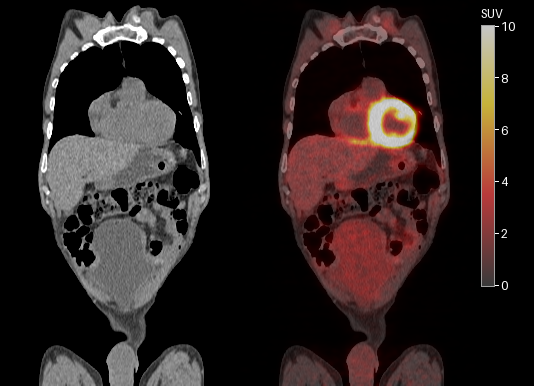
18F-FDG PET/CT, coronal reformat; CT on the left, PET fused with CT on the right.
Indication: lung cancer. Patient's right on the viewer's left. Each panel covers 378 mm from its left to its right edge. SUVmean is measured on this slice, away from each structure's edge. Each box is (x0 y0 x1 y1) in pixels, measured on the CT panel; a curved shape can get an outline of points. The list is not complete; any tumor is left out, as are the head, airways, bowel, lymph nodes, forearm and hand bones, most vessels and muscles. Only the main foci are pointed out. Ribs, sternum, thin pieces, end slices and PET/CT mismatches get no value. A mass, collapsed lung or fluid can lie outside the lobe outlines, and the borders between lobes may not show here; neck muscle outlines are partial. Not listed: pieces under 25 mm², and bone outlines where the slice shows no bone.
The plane lies in the front part of the trunk.
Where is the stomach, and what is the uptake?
At (96 146 175 190); SUVmean about 1.6.
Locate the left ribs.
At (142 30 146 38) and (152 37 163 44) and (168 47 174 55) and (176 58 183 66) and (183 75 187 83) and (187 92 191 104) and (193 116 198 130) and (201 150 205 168).
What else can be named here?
Right ribs: (82 43 90 50) and (71 52 76 59) and (61 64 66 72) and (52 79 57 87) and (49 97 53 110) and (46 122 51 136) and (41 154 45 171)
Left upper lobe: (122 41 194 138); SUVmean about 0.3
Right lower lobe: (49 133 71 149)
Gallbladder: (65 210 72 214)
Left lower lobe: outline 192,137 195,137 197,142 198,160 190,147 175,140 191,139
Sternum: (101 22 137 46)
Right upper lobe: (56 45 125 93); SUVmean about 0.3
Myocardium: (129 99 176 141); over SUV 10, where the scale ends
Pulmonary artery: (124 77 144 87)
Liver: (46 135 141 209); SUVmean about 2.0
Right middle lobe: (51 90 99 138); SUVmean about 0.3
Left clavicle: (134 17 138 23)
Right ventricle: (99 82 145 141); SUVmean about 2.5
Left ventricle: (140 105 170 136); SUVmean about 4.6
Right atrium: (88 94 109 128); SUVmean about 1.8